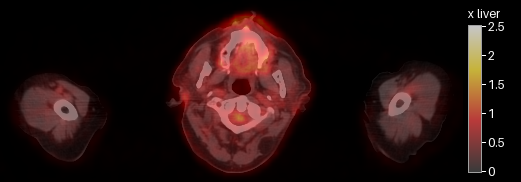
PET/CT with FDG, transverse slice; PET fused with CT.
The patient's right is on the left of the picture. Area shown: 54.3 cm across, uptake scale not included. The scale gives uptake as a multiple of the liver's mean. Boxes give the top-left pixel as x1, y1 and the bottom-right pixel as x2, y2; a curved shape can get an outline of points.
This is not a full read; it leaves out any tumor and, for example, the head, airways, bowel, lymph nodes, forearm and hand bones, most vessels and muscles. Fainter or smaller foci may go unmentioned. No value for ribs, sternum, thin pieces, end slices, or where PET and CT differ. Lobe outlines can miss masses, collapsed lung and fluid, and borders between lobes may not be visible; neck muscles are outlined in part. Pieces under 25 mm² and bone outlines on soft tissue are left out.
Level of the upper cervical spine.
Left humerus: x1=389 y1=92 x2=410 y2=115. The right humerus is at x1=54 y1=100 x2=77 y2=119. The cervical vertebrae (parts of two levels) are at outline 240,96 244,98 236,100 232,110 226,115 231,124 240,127 255,119 248,112 249,102 259,107 260,116 269,107 273,113 236,133 226,126 218,111 207,103 213,98 224,101 and x1=237 y1=101 x2=245 y2=111.